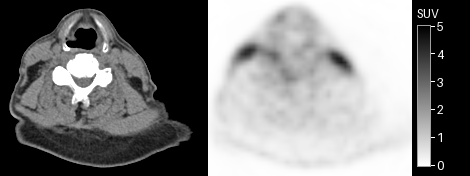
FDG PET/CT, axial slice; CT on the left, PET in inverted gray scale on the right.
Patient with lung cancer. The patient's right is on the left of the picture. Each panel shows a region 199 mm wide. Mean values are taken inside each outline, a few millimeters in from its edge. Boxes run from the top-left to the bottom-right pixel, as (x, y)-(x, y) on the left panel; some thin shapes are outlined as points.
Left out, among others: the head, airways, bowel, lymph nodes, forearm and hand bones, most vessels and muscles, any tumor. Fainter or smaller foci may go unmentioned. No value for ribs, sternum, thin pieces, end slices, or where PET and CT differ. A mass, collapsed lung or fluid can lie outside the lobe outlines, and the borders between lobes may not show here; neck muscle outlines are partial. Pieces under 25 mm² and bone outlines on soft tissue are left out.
Level of the middle cervical spine.
Outlined structures:
Cervical vertebrae (parts of two levels): (72, 53)-(92, 74) and outline (93, 59) (97, 61) (98, 70) (111, 70) (111, 80) (104, 86) (95, 84) (86, 95) (76, 95) (71, 83) (53, 77) (56, 67) (61, 67) (78, 87) (84, 89) (93, 83) (98, 74) (85, 74) (92, 66) and (67, 61)-(80, 75) and (53, 78)-(67, 84) and (72, 95)-(87, 104)
There is a focus of increased uptake in the middle of the neck, far left of the midline (peak SUV 4.5 in this picture), at (121, 52)-(141, 69). Focal uptake in the middle of the neck, far right of the midline, at (31, 45)-(48, 58): peak SUV 4.2 in this picture.